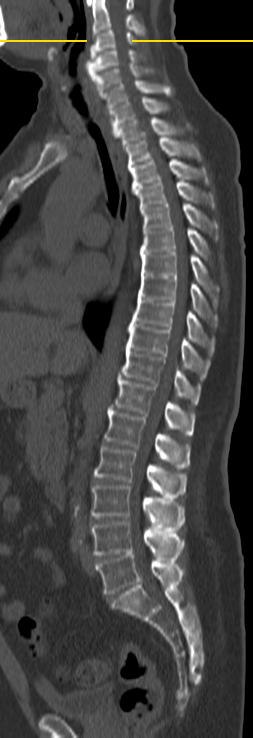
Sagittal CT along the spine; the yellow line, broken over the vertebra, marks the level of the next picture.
Level: C3.
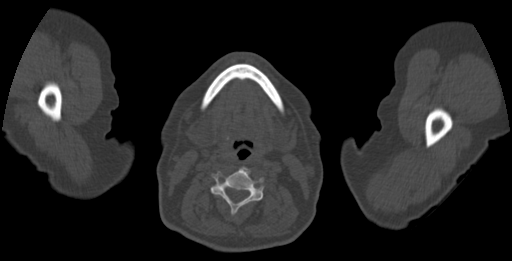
CT, axial slice, bone window.
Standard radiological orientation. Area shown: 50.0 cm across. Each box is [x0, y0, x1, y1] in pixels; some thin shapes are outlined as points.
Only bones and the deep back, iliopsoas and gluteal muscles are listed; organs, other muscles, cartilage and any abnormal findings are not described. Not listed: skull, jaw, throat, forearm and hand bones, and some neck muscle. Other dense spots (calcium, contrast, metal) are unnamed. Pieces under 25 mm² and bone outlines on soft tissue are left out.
The C3 vertebra is at [211, 167, 263, 214]. Left humerus at [424, 107, 452, 147]. Right humerus at [38, 81, 62, 121].